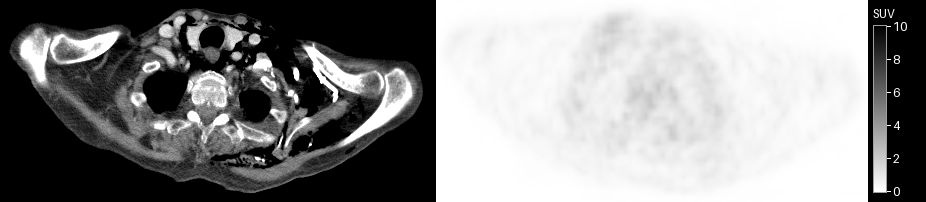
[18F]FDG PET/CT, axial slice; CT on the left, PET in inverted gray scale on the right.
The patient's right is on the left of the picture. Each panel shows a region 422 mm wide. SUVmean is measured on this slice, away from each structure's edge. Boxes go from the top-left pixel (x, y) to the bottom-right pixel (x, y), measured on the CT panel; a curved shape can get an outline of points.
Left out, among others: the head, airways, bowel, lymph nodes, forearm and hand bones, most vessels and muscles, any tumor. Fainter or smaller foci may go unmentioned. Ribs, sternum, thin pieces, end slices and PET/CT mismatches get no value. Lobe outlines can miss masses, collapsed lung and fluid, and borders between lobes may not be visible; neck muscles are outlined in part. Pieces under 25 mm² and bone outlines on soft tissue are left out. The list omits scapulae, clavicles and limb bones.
The slice passes through the thoracic inlet.
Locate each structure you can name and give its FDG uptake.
The left upper lobe is at (241, 93) to (268, 118). Right upper lobe, (144, 73) to (185, 112), SUVmean about 0.6. Left deep back muscles, (209, 132) to (234, 154), SUVmean about 0.9. Right deep back muscles (167, 127) to (197, 152): SUVmean about 1.0. Vertebrae (parts of three levels) (195, 70) to (225, 83) and (192, 84) to (226, 106) and (167, 112) to (198, 132) and (215, 115) to (228, 123) and (223, 126) to (240, 141) and (201, 127) to (211, 145): SUVmean about 1.8. Right ribs: (142, 62) to (159, 72) and (187, 82) to (191, 90) and (132, 93) to (146, 106) and (155, 121) to (168, 128). Left ribs at (261, 76) to (275, 89) and (270, 109) to (285, 121) and (239, 127) to (272, 141).